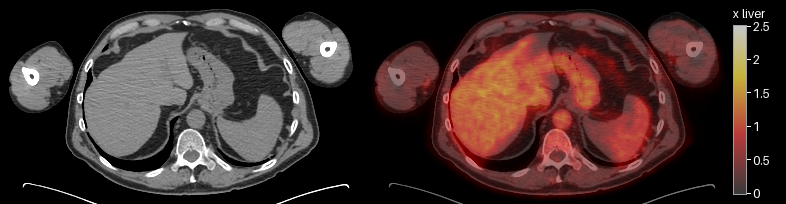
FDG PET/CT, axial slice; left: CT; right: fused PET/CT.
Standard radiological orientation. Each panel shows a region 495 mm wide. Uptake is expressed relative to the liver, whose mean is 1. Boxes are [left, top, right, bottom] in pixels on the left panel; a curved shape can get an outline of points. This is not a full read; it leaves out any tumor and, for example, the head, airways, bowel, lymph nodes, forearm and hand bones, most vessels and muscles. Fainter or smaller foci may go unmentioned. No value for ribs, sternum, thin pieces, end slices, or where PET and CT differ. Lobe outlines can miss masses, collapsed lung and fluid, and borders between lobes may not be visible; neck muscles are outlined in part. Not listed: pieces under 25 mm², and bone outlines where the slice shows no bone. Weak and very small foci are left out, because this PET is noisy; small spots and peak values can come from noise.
Level of the lung bases and upper abdomen.
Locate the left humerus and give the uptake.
At [320, 42, 336, 56]; about 0.4 x liver.
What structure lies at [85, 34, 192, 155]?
Liver, here 1.1 times the whole liver's mean.
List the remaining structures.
Right ribs: [84, 59, 92, 70] and [78, 93, 82, 102] and [79, 118, 83, 129] and [99, 155, 114, 169] and [145, 169, 162, 176]
Right humerus: [22, 67, 39, 85]; about 0.2 x liver
Lower lobe of the right lung: outline 171,132 171,148 166,159 154,169 149,170 133,171 116,166 106,160 94,146 95,144 102,152 116,160 143,161 165,149 and [86, 72, 91, 87] and [171, 118, 176, 127]; about 0.1 x liver
Spleen: [216, 95, 282, 161]; about 0.7 x liver
Lower lobe of the left lung: [224, 156, 260, 165]
Right paraspinal muscles: [151, 169, 189, 184]; about 0.4 x liver
Stomach with its contents: [185, 47, 233, 110]; about 1.0 x liver
Left paraspinal muscles: [196, 167, 238, 184]; about 0.4 x liver
Aorta: [185, 109, 204, 128]; about 1.0 x liver
Vertebrae (parts of two levels): [172, 129, 215, 170] and [191, 176, 194, 181]; about 0.8 x liver
Left ribs: [284, 58, 291, 72] and [293, 91, 298, 102] and [291, 119, 296, 134] and [216, 158, 232, 170] and [254, 159, 275, 171]
IVC: [161, 98, 177, 105]